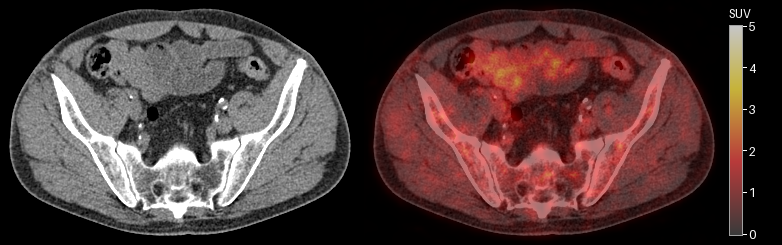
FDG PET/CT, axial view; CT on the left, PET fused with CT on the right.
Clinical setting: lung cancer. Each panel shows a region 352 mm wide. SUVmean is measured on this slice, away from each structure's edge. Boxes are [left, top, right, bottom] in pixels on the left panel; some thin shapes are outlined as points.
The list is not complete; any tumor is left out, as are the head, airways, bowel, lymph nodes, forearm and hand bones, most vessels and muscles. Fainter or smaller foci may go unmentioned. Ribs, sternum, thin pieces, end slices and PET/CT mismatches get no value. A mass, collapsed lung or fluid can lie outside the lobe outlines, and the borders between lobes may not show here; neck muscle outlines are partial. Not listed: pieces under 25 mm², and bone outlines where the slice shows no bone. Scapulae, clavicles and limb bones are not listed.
Pelvis.
The left iliac artery is at [218, 99, 228, 108]. Right iliac artery: [127, 89, 137, 98]. Left iliac vein: [216, 116, 231, 132]. Right iliac vein: [129, 100, 141, 119]. Left deep back muscles: [192, 210, 201, 216]. Right deep back muscles at [150, 208, 172, 219]. Left gluteus maximus, outline 312,163 322,166 322,175 308,189 241,215 232,213 233,206 253,191 285,179, SUVmean 0.7. The right gluteus maximus is at outline 33,160 58,166 99,193 117,200 134,214 134,221 115,218 89,205 56,195 33,175 30,168, SUVmean 0.9. Left gluteus medius outline 316,88 322,88 331,103 334,119 331,144 323,152 301,159 265,181 253,184 253,177 264,160 306,121: SUVmean 0.9. The right gluteus medius is at outline 32,91 38,94 49,127 65,145 97,168 100,182 90,181 61,162 38,158 25,148 21,133 21,105 24,97, SUVmean 1.1. Left gluteus minimus outline 304,74 308,74 315,85 305,116 294,132 273,145 273,140 292,119 298,85: SUVmean 0.9. Right gluteus minimus, outline 42,83 51,86 61,118 83,143 86,152 65,141 50,121 39,90, SUVmean 0.8. The left iliopsoas is at [227, 63, 292, 132], SUVmean 0.9. The right iliopsoas is at [59, 69, 128, 133], SUVmean 0.9. The left hip bone is at outline 298,59 305,60 305,67 288,124 268,143 238,195 228,204 219,204 238,147 236,142 246,134 257,133 270,121, SUVmean 1.4. Right hip bone, outline 53,74 71,93 84,119 96,131 114,140 115,153 125,168 134,204 127,205 113,192 90,149 62,118, SUVmean 1.4. Sacrum [118, 140, 237, 218]: SUVmean 1.3.